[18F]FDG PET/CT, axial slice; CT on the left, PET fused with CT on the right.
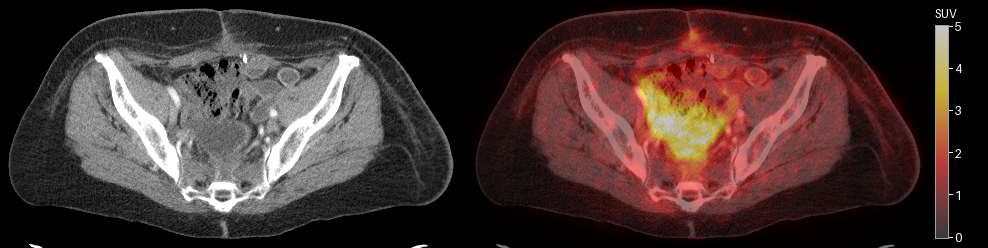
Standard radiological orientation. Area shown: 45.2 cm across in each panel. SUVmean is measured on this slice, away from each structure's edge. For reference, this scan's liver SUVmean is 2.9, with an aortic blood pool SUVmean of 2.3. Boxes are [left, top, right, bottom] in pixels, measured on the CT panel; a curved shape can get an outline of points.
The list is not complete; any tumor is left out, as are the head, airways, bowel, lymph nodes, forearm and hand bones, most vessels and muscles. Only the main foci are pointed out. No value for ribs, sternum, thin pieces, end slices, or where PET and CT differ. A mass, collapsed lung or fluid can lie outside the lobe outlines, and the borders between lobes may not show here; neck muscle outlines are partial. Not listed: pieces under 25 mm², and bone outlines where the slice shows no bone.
The slice passes through the pelvis.
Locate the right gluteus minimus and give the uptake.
Outline 96,67 104,73 113,105 132,127 136,137 120,128 97,99 91,82 91,72; SUVmean 0.8.
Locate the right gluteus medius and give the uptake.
Outline 84,77 89,80 99,112 111,126 143,149 149,159 139,160 113,146 73,139 68,129 71,93 74,83; SUVmean 0.8.
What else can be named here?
Right iliac vein: [170, 107, 176, 122]
Left gluteus maximus: outline 353,152 369,153 369,162 358,173 310,189 276,208 265,206 265,197 291,178; SUVmean 0.8
Left iliopsoas: [276, 61, 337, 122]; SUVmean 0.9
Left gluteus minimus: outline 351,70 357,70 363,78 352,108 338,125 318,134 316,132 341,105 345,78; SUVmean 0.8
Left iliac artery: [270, 109, 276, 117]
Right gluteus maximus: outline 77,143 107,150 169,181 178,189 186,206 173,208 136,189 96,176 80,162 74,148; SUVmean 0.7
Left iliac vein: [267, 118, 278, 129]
Right iliac artery: [167, 86, 178, 103]
Right iliopsoas: [117, 60, 169, 119]; SUVmean 1.0
Sacrum: outline 264,172 269,180 264,196 237,200 227,211 221,211 207,200 196,197 187,200 182,194 185,187 204,192 213,183 232,183 244,194 264,182; SUVmean 1.3
Left gluteus medius: outline 365,83 372,83 377,90 377,139 369,145 353,146 302,163 314,144 353,114; SUVmean 0.8
Urinary bladder: [201, 125, 241, 154]; peak SUV 5.0 in this picture
Right ilium: outline 97,55 112,60 133,100 163,126 167,142 175,149 178,160 176,180 151,157 139,133 117,108 107,69; SUVmean 1.0
Left ilium: outline 339,55 357,58 358,65 353,66 344,78 337,109 307,138 292,166 276,179 268,179 271,149 287,127 309,112 324,96 338,71; SUVmean 1.2
Increased uptake in or close to the urinary bladder lies at [183, 112, 221, 138], [215, 148, 224, 154] and [223, 135, 241, 143]; highest among them: peak above SUV 5, the top of the scale.